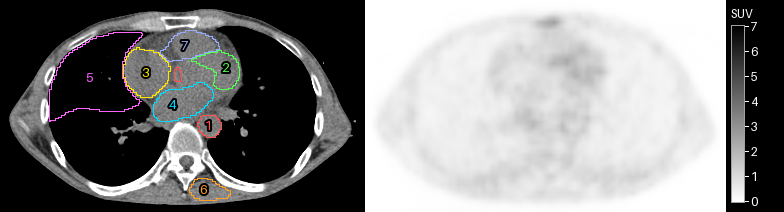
FDG PET/CT, transverse slice; CT on the left, PET in inverted gray scale on the right.
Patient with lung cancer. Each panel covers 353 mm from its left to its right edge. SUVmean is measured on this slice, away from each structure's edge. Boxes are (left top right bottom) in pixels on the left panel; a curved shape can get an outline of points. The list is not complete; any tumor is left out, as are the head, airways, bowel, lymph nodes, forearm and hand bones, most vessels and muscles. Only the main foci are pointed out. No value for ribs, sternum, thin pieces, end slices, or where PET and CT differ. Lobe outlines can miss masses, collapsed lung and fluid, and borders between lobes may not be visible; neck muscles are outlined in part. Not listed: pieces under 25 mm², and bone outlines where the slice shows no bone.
Thoracic level.
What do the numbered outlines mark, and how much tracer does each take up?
1: aorta, SUVmean 1.1
2: myocardium, SUVmean 1.6
3: right atrium, SUVmean 0.9
4: left atrium, SUVmean 1.0
5: right middle lobe, SUVmean 0.4
6: left deep back muscles, SUVmean 0.7
7: right ventricle, SUVmean 1.1
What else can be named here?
Left lower lobe: (208 106 315 182); SUVmean 0.6
Right lower lobe: (51 101 167 185); SUVmean 0.6
Left upper lobe: (220 27 315 112); SUVmean 0.4
Left ventricle: (186 62 215 85); SUVmean 1.3
Right deep back muscles: (143 178 179 200); SUVmean 0.7
Sternum: (161 16 198 28)
Vertebrae (parts of two levels): (167 123 197 147) and (167 152 203 170) and (175 172 199 188) and (157 174 165 182)
Right ribs: (69 35 91 48) and (45 67 55 85) and (42 99 48 123) and (51 142 65 168) and outline 164,151 168,161 147,185 110,195 100,194 89,185 118,187 132,183 148,172
Left ribs: (282 41 301 57) and (311 76 321 95) and (314 113 322 135) and (291 149 310 177) and outline 205,150 226,174 248,184 261,184 262,188 249,191 221,182 203,161